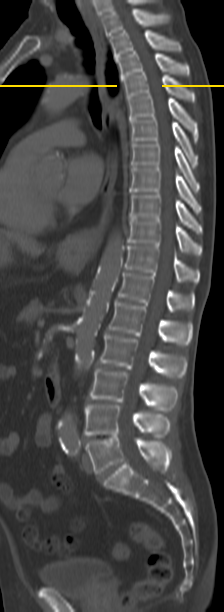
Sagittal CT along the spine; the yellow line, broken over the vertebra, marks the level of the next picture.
The line crosses the T4 vertebral body.
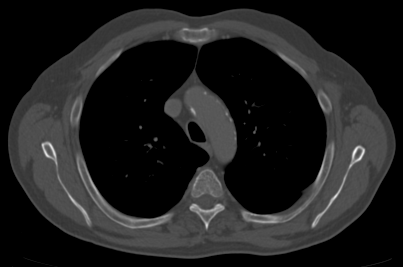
Transverse CT slice, bone window.
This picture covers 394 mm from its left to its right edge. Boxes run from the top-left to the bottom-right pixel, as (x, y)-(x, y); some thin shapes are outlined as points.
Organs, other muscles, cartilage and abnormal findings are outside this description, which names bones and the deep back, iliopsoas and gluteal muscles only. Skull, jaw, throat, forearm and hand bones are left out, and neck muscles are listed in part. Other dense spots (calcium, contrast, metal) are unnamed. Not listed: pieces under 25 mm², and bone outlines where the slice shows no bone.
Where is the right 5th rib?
Outline (77, 156) (84, 162) (100, 197) (117, 213) (132, 219) (153, 219) (173, 212) (170, 220) (144, 227) (129, 227) (112, 220) (91, 197) (78, 170).
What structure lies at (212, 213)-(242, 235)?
Left deep back muscles.
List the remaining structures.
Left scapula: outline (357, 145) (364, 147) (363, 156) (350, 168) (339, 193) (313, 225) (317, 214) (338, 190)
Left 5th rib: outline (331, 144) (333, 157) (327, 177) (304, 209) (290, 220) (277, 223) (243, 218) (240, 210) (282, 216) (301, 207) (312, 193)
Sternum: (180, 27)-(210, 42)
Right scapula: outline (44, 141) (51, 143) (56, 154) (59, 177) (71, 196) (85, 210) (89, 223) (58, 180) (54, 162) (42, 150) (41, 144)
Right deep back muscles: (171, 214)-(202, 237)
Right 4th rib: (71, 98)-(80, 126)
Right 3rd rib: (95, 51)-(120, 77)
T4 vertebra: (191, 168)-(222, 197) and (189, 205)-(224, 227)
Left 3rd rib: (278, 54)-(307, 78)
Left 4th rib: (319, 91)-(331, 113)